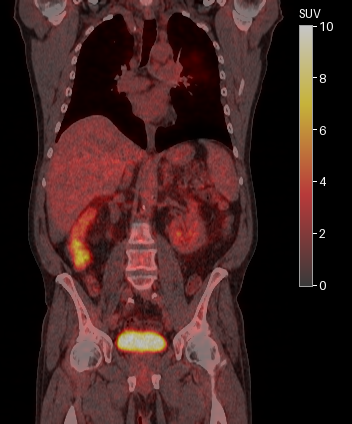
PET/CT with FDG, coronal view; PET fused with CT.
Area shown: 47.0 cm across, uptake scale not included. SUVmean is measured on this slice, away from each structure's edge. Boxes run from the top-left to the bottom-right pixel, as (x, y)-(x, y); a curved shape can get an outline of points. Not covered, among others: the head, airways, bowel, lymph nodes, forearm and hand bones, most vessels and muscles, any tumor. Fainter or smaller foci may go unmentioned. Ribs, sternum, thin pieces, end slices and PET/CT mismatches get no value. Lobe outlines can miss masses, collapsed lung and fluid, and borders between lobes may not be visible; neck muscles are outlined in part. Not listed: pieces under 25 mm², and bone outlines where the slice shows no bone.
The plane lies in the middle of the trunk.
| Structure | Location | Uptake |
|---|---|---|
| left adrenal | (163, 167)-(172, 185) | - |
| right adrenal | (119, 171)-(130, 188) | - |
| bladder | (118, 334)-(166, 352) | peak above the display maximum of SUV 10 |
| left kidney | (170, 199)-(205, 252) | mean SUV 2.7 |
| liver | (46, 116)-(132, 241) and (134, 148)-(141, 160) | mean SUV 2.1 |
| lower lobe of the left lung | (156, 107)-(231, 151) | mean SUV 0.2 |
| lower lobe of the right lung | outline (126, 99) (129, 103) (130, 113) (142, 122) (145, 135) (144, 147) (128, 138) (114, 125) (109, 117) (101, 113) (91, 113) (73, 121) (59, 133) (56, 140) (65, 113) (72, 103) (94, 101) (95, 103) (104, 103) (112, 107) (120, 107) (126, 102) | mean SUV 0.4 |
| middle lobe of the right lung | (70, 86)-(125, 106) | mean SUV 0.5 |
| upper lobe of the left lung | (168, 13)-(222, 117) and (185, 69)-(189, 70) | mean SUV 0.5 |
| upper lobe of the right lung | (72, 15)-(132, 91) | mean SUV 0.5 |
| pancreas | (193, 180)-(200, 187) | - |
| spleen | (199, 139)-(237, 200) | mean SUV 1.8 |
| stomach with its contents | (166, 144)-(194, 164) | mean SUV 1.9 |
| left atrium | (134, 90)-(165, 119) | mean SUV 1.7 |
| aorta | (138, 159)-(155, 213) and (152, 43)-(170, 59) | mean SUV 2.0 |
| left iliac artery | outline (152, 293) (156, 293) (159, 296) (160, 301) (167, 313) (167, 316) (165, 318) (162, 314) (161, 306) (152, 299) | - |
| right iliac artery | (123, 298)-(132, 310) and (112, 313)-(118, 318) | - |
| left external iliac vein | (165, 317)-(172, 329) | - |
| left iliac vein | (142, 291)-(151, 299) | - |
| right iliac vein | (121, 285)-(130, 299) and (109, 317)-(115, 329) | mean SUV 1.6 |
| IVC | (126, 144)-(137, 173) | - |
| pulmonary artery | (119, 75)-(147, 89) and (159, 66)-(174, 78) | mean SUV 1.6 |
| left gluteus medius | (218, 280)-(235, 342) | mean SUV 0.7 |
| right gluteus medius | (46, 295)-(64, 354) | mean SUV 0.7 |
| left gluteus minimus | outline (213, 291) (217, 293) (216, 322) (227, 340) (226, 344) (222, 342) (216, 333) (213, 333) (209, 324) (208, 300) | mean SUV 0.9 |
| right gluteus minimus | (63, 289)-(76, 339) | mean SUV 0.8 |
| left iliopsoas muscle | (157, 235)-(209, 327) and (203, 377)-(209, 385) | mean SUV 1.0 |
| right iliopsoas muscle | outline (115, 244) (120, 244) (123, 251) (122, 275) (115, 305) (109, 311) (104, 329) (98, 329) (93, 324) (88, 311) (77, 294) (76, 285) (95, 304) (98, 303) (102, 294) (107, 259) and (76, 377)-(86, 391) | mean SUV 1.1 |
| left iliac bone and acetabulum | outline (215, 266) (223, 268) (227, 273) (212, 287) (208, 296) (205, 308) (205, 322) (209, 333) (207, 337) (193, 337) (188, 342) (185, 342) (181, 349) (180, 357) (177, 359) (173, 350) (174, 336) (193, 318) (199, 300) (206, 292) (209, 278) | mean SUV 1.7 |
| left pubis | (152, 373)-(159, 387) | - |
| right iliac bone and acetabulum | outline (63, 272) (70, 276) (76, 294) (88, 315) (90, 324) (104, 332) (111, 340) (111, 359) (109, 361) (106, 361) (104, 353) (99, 346) (98, 348) (94, 344) (87, 344) (86, 342) (85, 344) (77, 340) (79, 317) (77, 316) (74, 300) (62, 283) (55, 280) (58, 274) | mean SUV 1.7 |
| right pubis | (127, 375)-(135, 391) | - |
| left clavicle | (203, 0)-(212, 5) | - |
| right clavicle | (88, 0)-(97, 3) | - |
| left femur | outline (194, 336) (209, 336) (216, 343) (219, 359) (225, 360) (223, 365) (215, 366) (212, 375) (212, 389) (222, 407) (225, 423) (210, 423) (212, 406) (211, 377) (202, 365) (189, 361) (185, 355) (187, 341) | mean SUV 0.8 |
| right femur | (70, 340)-(101, 372) and (64, 405)-(76, 423) | mean SUV 0.7 |
| left humerus | (234, 0)-(264, 18) | mean SUV 0.5 |
| right humerus | (34, 0)-(65, 18) | mean SUV 0.5 |
| left scapula | (232, 9)-(251, 31) and (217, 0)-(225, 5) and (239, 79)-(243, 93) | mean SUV 0.9 |
| right scapula | (48, 11)-(64, 23) and (73, 0)-(79, 3) | mean SUV 1.1 |
| vertebrae (parts of four levels) | (140, 0)-(151, 5) and (128, 223)-(153, 243) and (126, 250)-(155, 269) and (127, 276)-(155, 290) | mean SUV 2.5 |
| right ribs | (103, 15)-(111, 20) and (85, 26)-(92, 35) and (75, 43)-(80, 52) and (71, 56)-(76, 65) and (70, 71)-(74, 78) and (65, 88)-(70, 95) and (62, 105)-(66, 112) and (55, 122)-(59, 132) and (48, 148)-(51, 157) and (42, 178)-(45, 185) | - |
| left ribs | (182, 11)-(188, 16) and (197, 24)-(207, 31) and (213, 41)-(219, 48) and (218, 56)-(222, 63) and (220, 71)-(224, 78) and (221, 88)-(225, 95) and (224, 105)-(229, 115) and (227, 124)-(231, 132) and (234, 146)-(236, 157) and (239, 176)-(241, 183) | - |
Increased uptake in or close to the left kidney lies at (176, 231)-(180, 235); SUV up to 5.0 here.
Further areas of uptake in the abdomen or pelvis: (70, 218)-(90, 267) and (85, 214)-(93, 217); brightest of these: SUV up to 7.3 here.